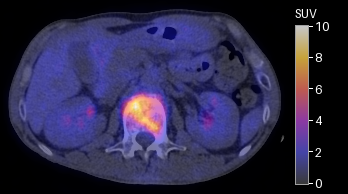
PET/CT with FDG, axial slice; fused image.
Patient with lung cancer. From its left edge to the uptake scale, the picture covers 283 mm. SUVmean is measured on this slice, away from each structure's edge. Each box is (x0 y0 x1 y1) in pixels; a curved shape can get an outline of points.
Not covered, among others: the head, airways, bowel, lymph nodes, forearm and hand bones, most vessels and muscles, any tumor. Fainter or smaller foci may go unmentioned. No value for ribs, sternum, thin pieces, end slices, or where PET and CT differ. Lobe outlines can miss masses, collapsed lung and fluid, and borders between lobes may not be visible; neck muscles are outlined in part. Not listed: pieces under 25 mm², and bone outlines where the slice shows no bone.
Abdomen.
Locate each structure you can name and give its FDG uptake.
On this slice:
- Gallbladder: (68 40 93 76); SUVmean 1.0, below the liver
- Left kidney: (187 91 238 147); SUVmean 1.6, similar to the liver
- Right kidney: (43 97 106 146); SUVmean 1.8, similar to the liver
- Liver: (25 30 107 132); SUVmean 1.6
- Pancreas: (102 47 143 75); SUVmean 1.0, below the liver
- Spleen: (241 110 261 143); SUVmean 1.5, similar to the liver
- Stomach: (107 25 215 49); SUVmean 1.6, similar to the liver
- Aorta: (140 70 159 89); SUVmean 1.4, similar to the liver
- Inferior vena cava: (110 76 129 93); SUVmean 1.1, below the liver
- Left deep back muscles: (151 150 218 183); SUVmean 0.6
- Right deep back muscles: (73 153 141 181); SUVmean 0.6
- Left psoas: (171 108 184 135)
- Right psoas: (108 111 116 133)
- Vertebra: (106 96 185 158); SUVmean 1.3 away from the focus
- Right ribs: (19 100 24 118) and (39 144 50 153)
- Left ribs: (262 74 270 87) and (264 105 269 121) and (241 145 250 155)
Focal uptake in the spine, at (121 93 163 135): peak SUV 9.8 in this picture.